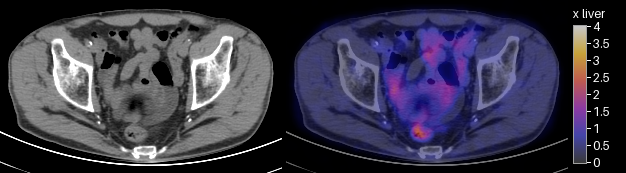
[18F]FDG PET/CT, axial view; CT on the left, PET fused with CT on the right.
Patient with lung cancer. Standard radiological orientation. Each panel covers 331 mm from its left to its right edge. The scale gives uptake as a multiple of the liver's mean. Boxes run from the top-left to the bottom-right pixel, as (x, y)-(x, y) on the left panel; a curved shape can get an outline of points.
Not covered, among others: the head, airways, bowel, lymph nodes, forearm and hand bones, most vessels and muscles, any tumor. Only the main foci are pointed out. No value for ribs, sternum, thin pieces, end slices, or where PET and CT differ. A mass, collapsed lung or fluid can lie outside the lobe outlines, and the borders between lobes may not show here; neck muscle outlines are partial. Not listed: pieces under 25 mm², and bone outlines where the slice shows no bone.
Pelvis.
The left external iliac artery is at (185, 39)-(191, 44). Right external iliac artery: (85, 40)-(91, 47). The left external iliac vein is at (179, 43)-(188, 56). The right external iliac vein is at (90, 45)-(97, 53). The left gluteus maximus is at outline (260, 92) (262, 98) (258, 114) (248, 127) (186, 151) (174, 150) (174, 146) (187, 134) (223, 117) (237, 114) (245, 101), mean uptake 0.3 times the liver's. Right gluteus maximus, outline (18, 91) (38, 104) (44, 112) (66, 118) (97, 133) (117, 151) (106, 152) (39, 127) (24, 112) (17, 96), mean uptake 0.3 times the liver's. Left gluteus medius outline (251, 45) (256, 45) (266, 59) (264, 86) (240, 107) (217, 113) (217, 109) (231, 99) (244, 77) (249, 66): mean uptake 0.4 times the liver's. Right gluteus medius, (12, 47)-(47, 104), mean uptake 0.3 times the liver's. The left gluteus minimus is at outline (240, 41) (247, 45) (243, 70) (231, 95) (226, 100) (219, 101) (218, 98) (229, 79) (236, 47), mean uptake 0.5 times the liver's. The right gluteus minimus is at (34, 43)-(59, 96), mean uptake 0.3 times the liver's. Left iliopsoas (189, 25)-(235, 57): mean uptake 0.4 times the liver's. The right iliopsoas is at (46, 29)-(89, 62), mean uptake 0.3 times the liver's. Left ilium and acetabulum (191, 36)-(232, 109): mean uptake 0.3 times the liver's. The right ilium and acetabulum are at (51, 39)-(92, 111), mean uptake 0.2 times the liver's. Coccyx or lowest sacrum at (120, 146)-(165, 158).
There is increased uptake outside the named organs at (128, 127)-(137, 136) (peak uptake 2.5 times the liver's mean).